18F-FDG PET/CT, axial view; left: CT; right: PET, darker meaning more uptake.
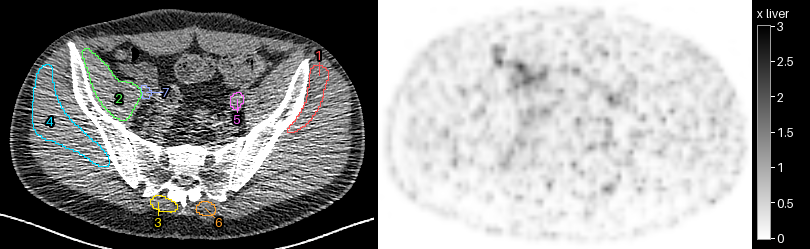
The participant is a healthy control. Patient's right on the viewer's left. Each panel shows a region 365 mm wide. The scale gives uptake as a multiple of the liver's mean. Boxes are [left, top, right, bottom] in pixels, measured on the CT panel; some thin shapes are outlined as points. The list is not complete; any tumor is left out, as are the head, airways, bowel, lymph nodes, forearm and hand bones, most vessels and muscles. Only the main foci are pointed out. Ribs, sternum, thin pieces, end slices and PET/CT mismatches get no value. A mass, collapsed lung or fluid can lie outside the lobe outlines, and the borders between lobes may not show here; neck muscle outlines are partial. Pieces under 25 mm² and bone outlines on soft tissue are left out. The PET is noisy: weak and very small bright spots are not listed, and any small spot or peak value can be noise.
Pelvic level.
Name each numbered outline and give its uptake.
1: left gluteus minimus, about 0.3 x liver
2: right iliopsoas muscle, about 0.3 x liver
3: right paraspinal muscles, about 0.3 x liver
4: right gluteus medius, about 0.3 x liver
5: left iliac vein
6: left paraspinal muscles, about 0.2 x liver
7: right iliac vein
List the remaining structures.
Left iliac artery: [239, 84, 248, 92]
Right iliac artery: [135, 78, 143, 86]
Left gluteus maximus: outline 336,144 343,144 345,155 340,168 331,177 305,191 261,204 245,214 233,215 229,211 235,199 256,185 322,158; about 0.2 x liver
Right gluteus maximus: outline 35,135 105,178 129,187 137,196 137,208 126,208 108,198 81,191 55,177 36,157 33,148; about 0.2 x liver
Left gluteus medius: [275, 72, 348, 166]; about 0.3 x liver
Right gluteus minimus: outline 59,53 64,53 68,62 72,95 94,131 76,120 62,106 56,94 53,65; about 0.3 x liver
Left iliopsoas muscle: [244, 52, 301, 121]; about 0.3 x liver
Left iliac bone: outline 306,59 308,78 300,111 278,136 254,174 233,191 233,175 244,138 283,100 296,68; about 0.4 x liver
Right iliac bone: outline 69,42 80,55 92,95 131,133 129,143 137,169 135,186 119,174 98,127 76,100; about 0.4 x liver
Sacrum: [130, 135, 241, 209]; about 0.3 x liver